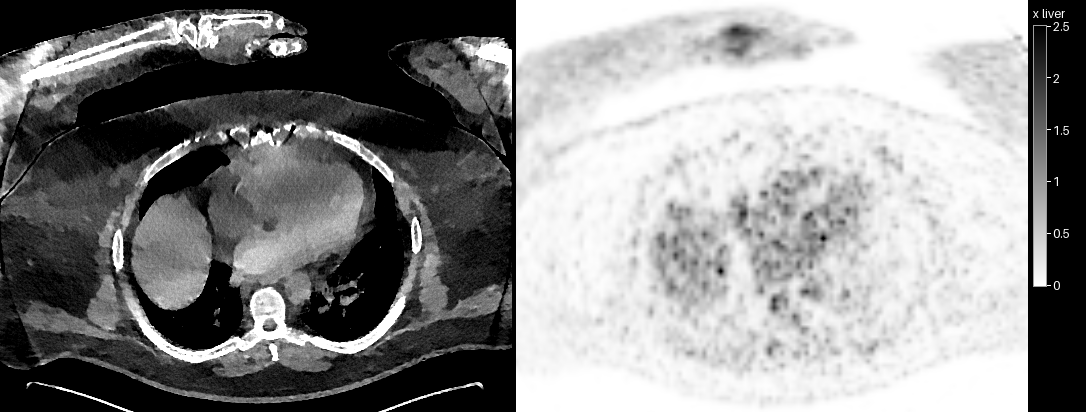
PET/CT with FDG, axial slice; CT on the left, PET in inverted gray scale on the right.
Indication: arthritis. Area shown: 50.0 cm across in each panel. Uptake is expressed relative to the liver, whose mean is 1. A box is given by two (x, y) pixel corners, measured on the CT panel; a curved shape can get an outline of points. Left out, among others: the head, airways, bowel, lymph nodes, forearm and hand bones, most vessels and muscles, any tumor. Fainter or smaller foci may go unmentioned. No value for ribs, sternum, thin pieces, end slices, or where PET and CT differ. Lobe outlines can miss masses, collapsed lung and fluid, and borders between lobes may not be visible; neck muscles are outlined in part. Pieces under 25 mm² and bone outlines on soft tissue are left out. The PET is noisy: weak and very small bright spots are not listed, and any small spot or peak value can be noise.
Level of the lung bases and upper abdomen.
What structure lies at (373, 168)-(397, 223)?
Left upper lobe.
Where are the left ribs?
Outline (334, 135) (349, 136) (359, 141) (385, 164) (393, 181) (389, 181) (362, 155) (335, 141) and (412, 218)-(420, 252) and outline (401, 298) (404, 303) (393, 323) (359, 351) (338, 352) (321, 348) (306, 340) (302, 333) (331, 342) (356, 341) (373, 332).
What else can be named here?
Right ribs: outline (183, 142) (187, 144) (181, 146) (176, 153) (180, 157) (161, 167) (144, 181) (147, 168) (150, 168) (164, 153) (170, 152) (172, 148) and (112, 230)-(122, 271) and outline (140, 322) (148, 325) (167, 344) (186, 352) (205, 352) (238, 336) (240, 340) (233, 351) (217, 357) (184, 360) (154, 343)
Left lower lobe: (302, 220)-(404, 340); mean uptake 0.3 times the liver's
Right atrium: (209, 190)-(270, 238); mean uptake 0.9 times the liver's
Myocardium: outline (328, 164) (344, 164) (356, 173) (364, 187) (365, 209) (353, 240) (334, 254) (317, 257) (314, 252) (336, 239) (351, 220) (355, 206) (351, 184) (340, 174) (323, 175) (308, 185) (302, 200) (293, 209) (284, 212) (277, 220) (275, 212) (301, 176); mean uptake 0.3 times the liver's
Left atrium: (235, 228)-(313, 277); mean uptake 1.0 times the liver's
Right lower lobe: (136, 263)-(241, 348); mean uptake 0.3 times the liver's
Left deep back muscles: (278, 341)-(319, 364); mean uptake 0.4 times the liver's
Aorta: (285, 275)-(311, 302); mean uptake 0.9 times the liver's
Right middle lobe: outline (206, 148) (220, 151) (228, 160) (218, 163) (200, 179) (187, 180) (171, 190) (159, 191) (140, 213) (141, 197) (153, 174) (187, 152); mean uptake 0.2 times the liver's
Left ventricle: (278, 175)-(354, 251); mean uptake 0.8 times the liver's
Right ventricle: (238, 153)-(327, 215); mean uptake 0.7 times the liver's
Liver: (130, 192)-(212, 311); here 0.8 times the whole liver's mean
Right deep back muscles: (226, 342)-(268, 364); mean uptake 0.5 times the liver's
Vertebrae (parts of two levels): (238, 289)-(304, 349) and (270, 346)-(277, 360); mean uptake 0.8 times the liver's